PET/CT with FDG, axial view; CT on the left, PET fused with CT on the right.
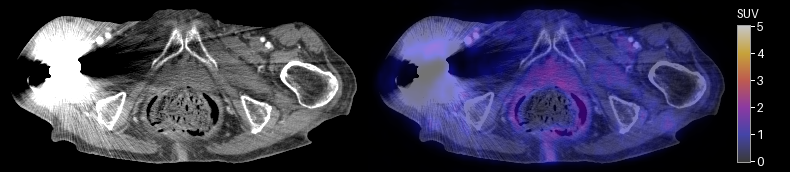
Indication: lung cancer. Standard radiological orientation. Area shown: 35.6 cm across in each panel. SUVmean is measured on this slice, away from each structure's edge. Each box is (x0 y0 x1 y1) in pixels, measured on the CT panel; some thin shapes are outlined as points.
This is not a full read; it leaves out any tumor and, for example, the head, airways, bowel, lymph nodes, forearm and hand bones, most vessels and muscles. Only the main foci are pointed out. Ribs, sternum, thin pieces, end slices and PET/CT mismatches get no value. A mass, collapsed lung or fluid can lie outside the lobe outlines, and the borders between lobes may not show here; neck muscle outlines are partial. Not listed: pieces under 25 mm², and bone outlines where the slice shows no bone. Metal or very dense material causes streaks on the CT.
Pelvis.
[{"structure": "left gluteus maximus", "location": "outline 299,110 311,110 317,115 317,120 267,146 240,152 219,152 216,149 222,142 236,136 266,132", "uptake": "SUVmean about 0.8"}, {"structure": "right gluteus maximus", "location": "outline 59,110 69,110 107,132 149,142 154,149 150,152 130,151 93,143 68,129 59,117", "uptake": "SUVmean about 0.7"}, {"structure": "left iliopsoas", "location": "(275 50 291 61)"}, {"structure": "left ischium", "location": "(241 96 271 132)", "uptake": "SUVmean about 0.6"}, {"structure": "left pubic bone", "location": "(185 27 217 71)", "uptake": "SUVmean about 0.9"}, {"structure": "right hip bone", "location": "(96 93 124 129)", "uptake": "SUVmean about 0.7"}, {"structure": "right pubic bone", "location": "(155 28 183 66)", "uptake": "SUVmean about 0.8"}, {"structure": "left femur", "location": "(280 60 337 108)", "uptake": "SUVmean about 0.4"}, {"structure": "right femur", "location": "(32 46 81 103)", "uptake": "SUVmean about 0.4"}]